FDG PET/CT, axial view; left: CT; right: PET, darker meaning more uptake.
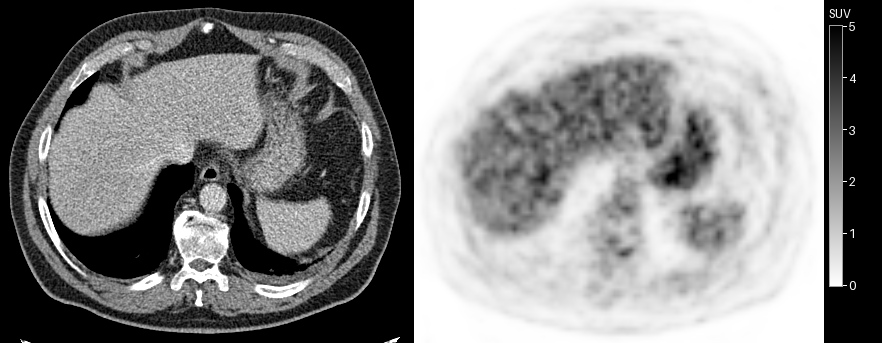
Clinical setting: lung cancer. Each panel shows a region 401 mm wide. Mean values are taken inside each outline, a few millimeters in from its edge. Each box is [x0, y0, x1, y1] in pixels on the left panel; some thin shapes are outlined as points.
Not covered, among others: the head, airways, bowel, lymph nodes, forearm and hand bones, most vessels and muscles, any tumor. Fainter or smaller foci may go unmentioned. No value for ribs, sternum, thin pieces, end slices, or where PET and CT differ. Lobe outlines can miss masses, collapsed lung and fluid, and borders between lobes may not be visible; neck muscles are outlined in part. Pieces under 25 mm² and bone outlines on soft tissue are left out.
Lower chest and upper abdomen.
The liver is at [48, 53, 266, 234], SUVmean 2.7. Left lower lobe outline 230,184 240,190 241,212 253,239 281,257 307,264 304,271 290,279 271,282 257,277 242,265 231,240 236,213 228,192: SUVmean 0.6, well below the liver. Right lower lobe, outline 190,164 193,170 190,185 176,198 172,207 166,252 158,265 146,274 122,279 93,271 77,259 54,226 51,210 65,229 85,238 99,238 127,229 147,208 161,173 170,166 186,167, SUVmean 0.6, well below the liver. Right middle lobe at outline 94,73 98,74 83,102 74,103 65,108 74,90. Spleen [256, 198, 329, 252]: SUVmean 2.2, below the liver. Stomach, [244, 93, 306, 192], SUVmean 3.4; within 1 cm of its outline or inside it: peak above SUV 5, the top of the scale. Aorta [199, 184, 226, 212]: SUVmean 2.2, below the liver. The inferior vena cava is at [162, 146, 193, 165], SUVmean 1.7, below the liver. Left deep back muscles, [205, 284, 260, 311], SUVmean 0.7. The right deep back muscles are at [130, 284, 193, 308], SUVmean 0.7. The vertebrae (parts of two levels) are at [171, 222, 227, 291] and [196, 289, 201, 305], SUVmean 1.9. Right ribs at [70, 76, 81, 88] and [39, 127, 50, 160] and outline 40,200 46,204 64,254 84,274 71,266 54,245 40,214 and [133, 272, 161, 289]. Left ribs: [345, 76, 350, 86] and [362, 126, 372, 155] and [356, 193, 369, 228] and [254, 283, 304, 297].